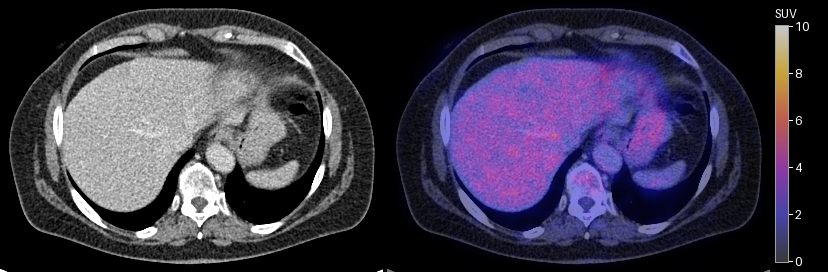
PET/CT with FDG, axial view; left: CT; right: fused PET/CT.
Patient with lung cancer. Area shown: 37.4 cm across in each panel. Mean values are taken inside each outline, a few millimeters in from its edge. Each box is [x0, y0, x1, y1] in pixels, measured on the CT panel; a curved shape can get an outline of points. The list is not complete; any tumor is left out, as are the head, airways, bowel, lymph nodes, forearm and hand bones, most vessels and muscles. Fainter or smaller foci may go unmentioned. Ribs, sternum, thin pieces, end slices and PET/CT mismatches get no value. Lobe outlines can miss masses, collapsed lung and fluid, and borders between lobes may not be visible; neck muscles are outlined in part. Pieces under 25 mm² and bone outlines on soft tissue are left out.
Lower chest and upper abdomen.
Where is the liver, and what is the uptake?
At [63, 57, 242, 212]; SUVmean 3.3.
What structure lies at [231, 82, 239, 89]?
Right ventricle.
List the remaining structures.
Inferior vena cava: [171, 133, 193, 152]; SUVmean 2.2
Left ribs: [286, 42, 308, 64] and [323, 107, 331, 135] and [309, 163, 324, 193] and [217, 193, 229, 214] and [252, 222, 281, 232]
Right deep back muscles: [158, 217, 194, 239]; SUVmean 1.2
Vertebrae (parts of two levels): [180, 163, 217, 210] and [183, 210, 216, 226]; SUVmean 2.9
Aorta: [206, 143, 234, 172]; SUVmean 2.1
Right lower lobe: outline 189,151 191,155 177,173 170,203 153,223 142,229 115,226 86,201 109,213 131,214 144,210 161,195 169,174; SUVmean 0.8
Left deep back muscles: [205, 217, 245, 239]; SUVmean 1.2
Stomach: [231, 88, 285, 166] and [234, 54, 254, 67]; SUVmean 3.2
Spleen: [245, 160, 299, 189]; SUVmean 2.2
Left lower lobe: outline 323,134 319,166 304,198 290,212 270,223 255,223 235,212 225,190 229,174 235,167 249,188 265,193 287,190 311,169; SUVmean 0.6
Right ribs: [54, 107, 62, 141] and outline 71,188 74,188 83,201 96,213 103,226 89,218 77,206 and [173, 196, 179, 209] and [135, 227, 156, 236]